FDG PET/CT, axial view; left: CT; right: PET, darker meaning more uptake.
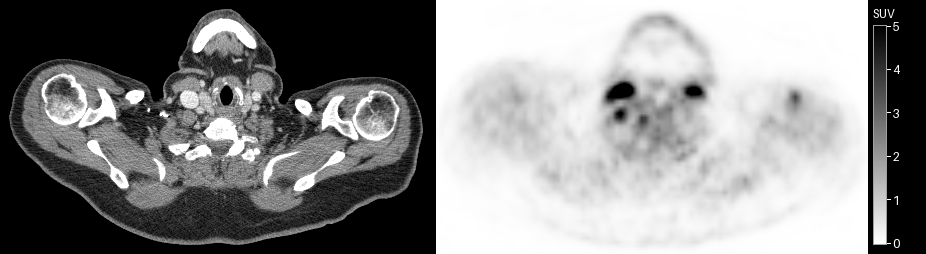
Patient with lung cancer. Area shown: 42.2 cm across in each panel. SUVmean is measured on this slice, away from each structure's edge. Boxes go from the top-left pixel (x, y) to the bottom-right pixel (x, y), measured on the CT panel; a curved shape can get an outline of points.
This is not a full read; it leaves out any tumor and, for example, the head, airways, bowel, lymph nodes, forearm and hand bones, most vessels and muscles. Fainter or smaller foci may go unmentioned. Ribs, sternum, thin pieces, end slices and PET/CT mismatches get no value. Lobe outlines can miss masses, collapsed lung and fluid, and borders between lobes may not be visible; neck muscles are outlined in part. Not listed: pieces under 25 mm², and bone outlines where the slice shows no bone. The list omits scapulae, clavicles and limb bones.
Lower neck and top of the chest.
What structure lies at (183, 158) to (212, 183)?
Right deep back muscles, SUVmean 0.8.
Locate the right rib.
At (168, 143) to (189, 154).
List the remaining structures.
Vertebrae (parts of two levels): (205, 121) to (236, 140) and (230, 135) to (256, 154) and (186, 146) to (210, 159) and (242, 149) to (253, 160); SUVmean 2.3
Left deep back muscles: (225, 158) to (252, 183); SUVmean 0.7
A focus of increased uptake lies at the level of the lower neck, right of the midline, at (169, 81) to (199, 103); peak above SUV 5, the top of the scale. A focus of increased uptake lies at the level of the lower neck, left of the midline, at (247, 83) to (268, 98); peak above SUV 5, the top of the scale. A focus of increased uptake lies at the level of the lower neck, right of the midline, at (177, 107) to (191, 121); peak above SUV 5, the top of the scale. A focus of increased uptake lies at the level of the lower neck, near the midline, next to the spine, at (203, 115) to (212, 127); peak SUV 3.8 in this picture. A focus of increased uptake lies at the level of the lower neck, 14 cm left of the midline, at (356, 94) to (362, 103); peak SUV 3.6 in this picture.